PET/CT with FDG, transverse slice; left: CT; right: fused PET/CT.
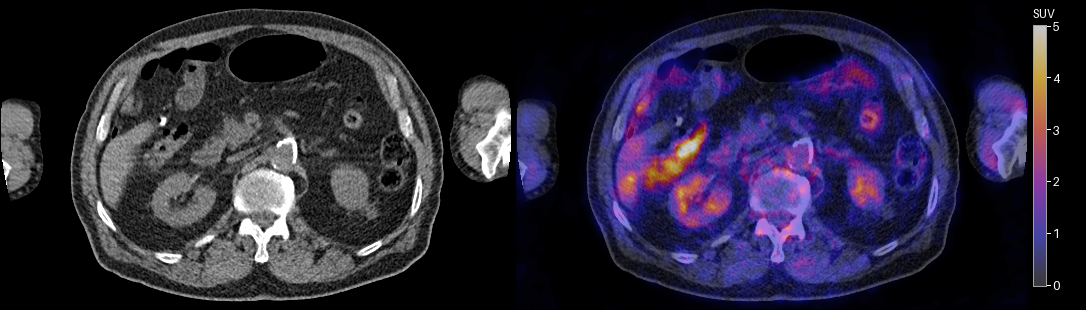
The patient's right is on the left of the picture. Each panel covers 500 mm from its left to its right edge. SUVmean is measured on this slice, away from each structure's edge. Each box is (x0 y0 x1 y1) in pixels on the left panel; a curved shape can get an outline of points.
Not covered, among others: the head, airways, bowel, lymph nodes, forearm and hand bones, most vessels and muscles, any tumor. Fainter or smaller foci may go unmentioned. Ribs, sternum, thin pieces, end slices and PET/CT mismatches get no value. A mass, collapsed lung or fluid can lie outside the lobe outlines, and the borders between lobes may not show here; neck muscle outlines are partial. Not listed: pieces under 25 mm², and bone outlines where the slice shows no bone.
The slice passes through the abdomen.
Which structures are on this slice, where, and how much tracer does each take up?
The left adrenal is at (309 137 322 148). The left kidney is at (331 165 368 210), mean SUV 2.2, similar to the liver. The right kidney is at (152 172 216 225), mean SUV 2.4, above the liver. The liver is at (100 122 153 207), mean SUV 2.0. Pancreas (217 117 256 148): mean SUV 1.2, below the liver. Stomach with its contents (226 34 325 82): mean SUV 0.1, well below the liver. Aorta, (269 143 296 170), mean SUV 1.7, similar to the liver. The IVC is at (228 151 247 162). Left paraspinal muscles (271 237 345 281): mean SUV 1.0. Right paraspinal muscles, (177 237 251 282), mean SUV 0.8. The left humerus is at (477 111 509 176), mean SUV 0.7. The vertebrae (parts of two levels) are at outline 258,171 273,171 290,178 293,201 285,212 288,238 284,239 283,229 274,224 280,214 272,210 283,204 283,195 and (234 197 242 208) and (238 219 250 234) and (246 225 282 262), mean SUV 1.5. Right ribs at (97 115 103 139) and (97 202 114 228) and (195 235 213 245) and (155 252 180 262). Left ribs at (405 118 411 134) and (412 177 420 213) and (358 240 380 254).
Further areas of uptake in the abdomen or pelvis: (162 135 184 157) and (152 161 164 171); brightest of these: peak above the display maximum of SUV 5.